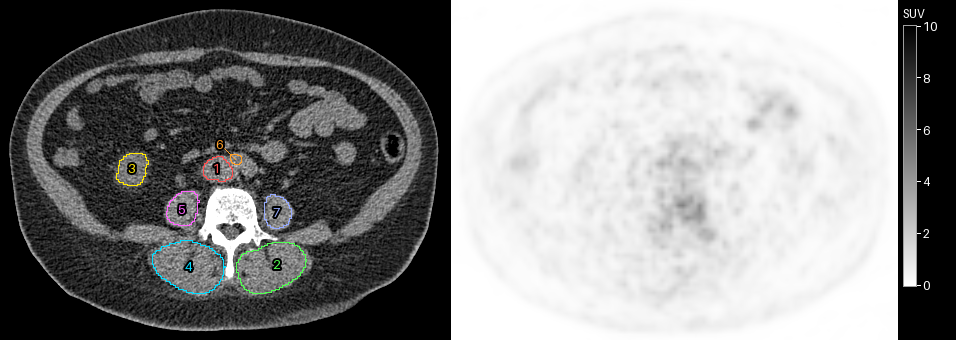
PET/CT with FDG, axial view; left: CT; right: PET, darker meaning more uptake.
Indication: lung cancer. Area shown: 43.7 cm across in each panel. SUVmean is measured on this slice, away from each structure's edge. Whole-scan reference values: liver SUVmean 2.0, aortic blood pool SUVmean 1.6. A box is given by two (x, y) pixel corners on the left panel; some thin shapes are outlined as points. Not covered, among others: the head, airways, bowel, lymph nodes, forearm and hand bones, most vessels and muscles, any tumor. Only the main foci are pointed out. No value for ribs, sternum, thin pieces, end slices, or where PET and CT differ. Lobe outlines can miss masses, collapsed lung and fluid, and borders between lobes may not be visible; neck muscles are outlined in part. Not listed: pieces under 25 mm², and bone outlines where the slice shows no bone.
The slice passes through the abdomen.
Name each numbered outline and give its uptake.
1: inferior vena cava, SUVmean about 1.9, similar to the liver
2: left deep back muscles, SUVmean about 0.9
3: right kidney
4: right deep back muscles, SUVmean about 0.8
5: right psoas, SUVmean about 0.9
6: right common iliac artery
7: left psoas, SUVmean about 0.8
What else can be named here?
Left common iliac artery: (244, 165)-(251, 173)
Vertebra: outline (221, 189) (240, 189) (248, 194) (254, 203) (257, 225) (274, 239) (263, 238) (256, 244) (252, 238) (236, 245) (232, 251) (231, 276) (226, 275) (226, 248) (213, 241) (211, 233) (207, 233) (205, 239) (200, 233) (206, 222) (207, 202); SUVmean about 2.8